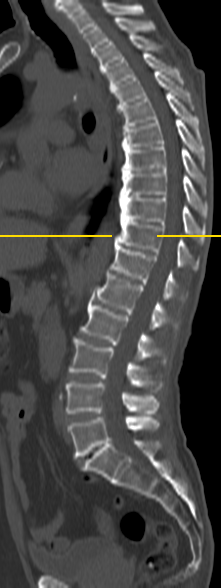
Sagittal CT along the spine; the yellow line, broken over the vertebra, marks the level of the next picture.
The slice is at T11.
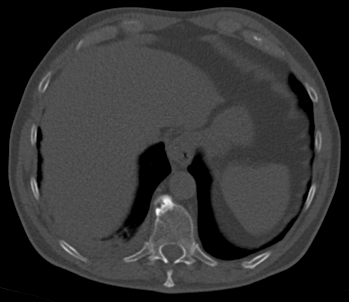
CT, axial slice, bone window.
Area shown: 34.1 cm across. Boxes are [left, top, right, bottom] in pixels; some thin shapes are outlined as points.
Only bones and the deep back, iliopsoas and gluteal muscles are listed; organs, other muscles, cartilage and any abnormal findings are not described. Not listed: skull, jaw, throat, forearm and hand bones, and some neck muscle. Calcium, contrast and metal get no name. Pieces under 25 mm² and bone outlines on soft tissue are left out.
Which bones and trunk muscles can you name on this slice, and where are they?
[{"structure": "part of T10", "location": "[163, 270, 173, 286]"}, {"structure": "T11 vertebra", "location": "[148, 197, 195, 265]"}, {"structure": "left 7th rib", "location": "[305, 82, 317, 100]"}, {"structure": "left 8th rib", "location": "[316, 130, 321, 149]"}, {"structure": "left 9th rib", "location": "[305, 182, 315, 208]"}, {"structure": "left 10th rib", "location": "[242, 252, 271, 268]"}, {"structure": "left 11th rib", "location": "[193, 244, 217, 265]"}, {"structure": "right 7th rib", "location": "[39, 72, 50, 91]"}, {"structure": "right 8th rib", "location": "[31, 124, 35, 143]"}, {"structure": "right 9th rib", "location": "[30, 176, 37, 198]"}, {"structure": "right 10th rib", "location": "[59, 239, 86, 260]"}, {"structure": "right 11th rib", "location": "[124, 243, 149, 262]"}, {"structure": "left deep back muscles", "location": "[176, 267, 232, 283]"}, {"structure": "right deep back muscles", "location": "[110, 263, 163, 280]"}]